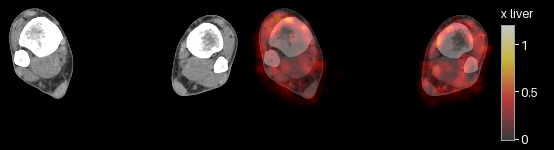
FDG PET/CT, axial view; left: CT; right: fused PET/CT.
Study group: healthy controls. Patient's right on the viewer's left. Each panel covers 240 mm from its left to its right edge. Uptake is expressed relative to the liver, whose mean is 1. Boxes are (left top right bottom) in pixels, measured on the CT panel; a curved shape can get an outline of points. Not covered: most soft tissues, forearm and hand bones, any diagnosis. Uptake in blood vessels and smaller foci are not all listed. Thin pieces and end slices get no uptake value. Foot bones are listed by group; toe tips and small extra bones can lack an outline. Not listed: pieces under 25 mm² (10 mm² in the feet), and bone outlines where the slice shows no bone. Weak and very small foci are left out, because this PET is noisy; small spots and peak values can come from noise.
The slice passes through the lower legs.
| Structure | Location | Uptake |
|---|---|---|
| left fibula | (214 56 227 72) | - |
| right fibula | (14 49 29 66) | mean uptake 0.2 times the liver's |
| left tibia | (186 23 223 58) | mean uptake 0.1 times the liver's |
| right tibia | (19 17 62 57) | mean uptake 0.2 times the liver's |